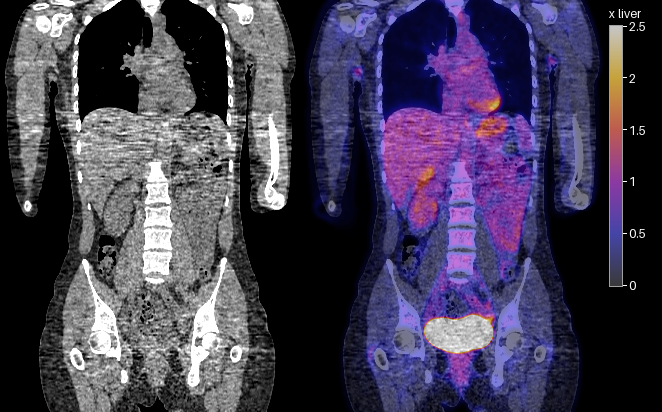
FDG PET/CT, coronal view; left: CT; right: fused PET/CT.
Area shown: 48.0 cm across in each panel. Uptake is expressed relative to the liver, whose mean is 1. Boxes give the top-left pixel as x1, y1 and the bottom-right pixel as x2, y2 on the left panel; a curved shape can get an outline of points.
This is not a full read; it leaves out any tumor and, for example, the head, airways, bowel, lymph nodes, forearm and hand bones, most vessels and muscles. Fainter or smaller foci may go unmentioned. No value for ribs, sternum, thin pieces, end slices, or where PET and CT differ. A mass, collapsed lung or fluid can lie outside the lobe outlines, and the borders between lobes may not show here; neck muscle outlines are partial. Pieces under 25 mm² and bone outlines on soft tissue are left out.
The plane lies in the middle of the trunk.
Bladder at x1=164 y1=334 x2=175 y2=341. Right kidney at x1=103 y1=185 x2=129 y2=237. Liver x1=81 y1=110 x2=147 y2=216: mean uptake on this slice 1.1 times the whole liver's mean. Lower lobe of the left lung x1=189 y1=69 x2=227 y2=124: about 0.2 x liver. Lower lobe of the right lung x1=78 y1=78 x2=137 y2=121: about 0.3 x liver. Middle lobe of the right lung x1=77 y1=60 x2=135 y2=87: about 0.3 x liver. Upper lobe of the left lung x1=161 y1=0 x2=226 y2=80: about 0.2 x liver. Upper lobe of the right lung x1=78 y1=1 x2=143 y2=65: about 0.2 x liver. Pancreas x1=182 y1=147 x2=204 y2=163: about 0.8 x liver. Spleen, x1=209 y1=117 x2=227 y2=159, about 0.8 x liver. The stomach with its contents is at x1=172 y1=114 x2=208 y2=146, about 1.2 x liver. Heart muscle x1=170 y1=82 x2=195 y2=112: up to 2.2 x liver. The left atrium is at x1=144 y1=66 x2=180 y2=99, about 0.9 x liver. Right atrium: x1=139 y1=91 x2=151 y2=105. The left ventricle is at x1=175 y1=88 x2=187 y2=103. Aorta x1=158 y1=120 x2=171 y2=163 and x1=155 y1=37 x2=173 y2=49: about 0.8 x liver. The left iliac vein is at x1=167 y1=271 x2=176 y2=282 and x1=180 y1=287 x2=185 y2=300. The right iliac vein is at x1=127 y1=276 x2=141 y2=300, about 0.7 x liver. The pulmonary artery is at x1=134 y1=45 x2=177 y2=64, about 0.8 x liver. The left gluteus maximus is at x1=216 y1=367 x2=240 y2=408 and x1=238 y1=314 x2=245 y2=342, about 0.2 x liver. Right gluteus maximus x1=71 y1=369 x2=93 y2=410 and x1=65 y1=330 x2=69 y2=342: about 0.2 x liver. The left gluteus medius is at x1=219 y1=264 x2=243 y2=342, about 0.2 x liver. The right gluteus medius is at x1=64 y1=267 x2=86 y2=346, about 0.2 x liver. Left gluteus minimus x1=214 y1=296 x2=228 y2=341: about 0.3 x liver. Right gluteus minimus x1=82 y1=290 x2=94 y2=342: about 0.3 x liver. Left iliopsoas muscle outline 174,205 179,214 179,220 184,230 191,257 191,269 193,270 191,292 195,295 201,286 210,281 217,270 217,279 209,297 196,310 192,310 187,303 185,289 181,285 174,269 173,258 175,251 172,242 174,223 171,219 171,210: about 0.2 x liver. Right iliopsoas muscle outline 137,205 140,205 143,210 141,260 132,286 118,308 112,310 98,295 89,270 90,267 104,286 113,290 115,288 115,265 119,259 124,240 133,225: about 0.2 x liver. Left iliac bone, acetabulum and ischium, outline 224,257 226,260 224,262 224,272 214,296 212,308 217,333 215,336 207,336 202,340 203,344 209,347 209,352 198,364 198,383 195,386 190,386 187,383 187,374 192,367 191,345 194,317 200,306 208,300 213,292 219,278 221,260, about 0.5 x liver. The right iliac bone and acetabulum are at outline 82,260 88,262 89,276 97,295 111,309 114,315 114,326 118,334 118,360 116,357 106,354 107,350 114,346 112,340 104,333 96,333 92,330 95,322 95,302 89,280 82,266, about 0.5 x liver. Right ischiopubic ramus and ischium at x1=120 y1=369 x2=127 y2=383. Sacrum: x1=145 y1=277 x2=163 y2=283. Right clavicle: x1=53 y1=0 x2=72 y2=6. Left femur x1=201 y1=333 x2=219 y2=351 and x1=230 y1=346 x2=240 y2=361: about 0.1 x liver. The right femur is at x1=89 y1=331 x2=110 y2=354 and x1=70 y1=347 x2=83 y2=368, about 0.1 x liver. Left humerus x1=265 y1=116 x2=278 y2=201: about 0.1 x liver. Right humerus at x1=35 y1=13 x2=50 y2=33 and x1=24 y1=201 x2=30 y2=210. Left scapula x1=228 y1=3 x2=252 y2=24: about 0.5 x liver. Right scapula, x1=49 y1=9 x2=71 y2=36 and x1=34 y1=3 x2=47 y2=12, about 0.5 x liver. The vertebrae (parts of 7 levels) are at x1=141 y1=0 x2=158 y2=6 and x1=145 y1=6 x2=156 y2=14 and x1=148 y1=163 x2=165 y2=181 and x1=145 y1=183 x2=169 y2=203 and x1=144 y1=207 x2=171 y2=225 and x1=144 y1=229 x2=171 y2=248 and x1=143 y1=251 x2=170 y2=273, about 0.9 x liver. Right ribs at x1=103 y1=0 x2=119 y2=11 and x1=84 y1=16 x2=91 y2=24 and x1=74 y1=35 x2=79 y2=43 and x1=73 y1=51 x2=77 y2=61 and x1=72 y1=66 x2=76 y2=77 and x1=74 y1=84 x2=77 y2=94 and x1=73 y1=101 x2=77 y2=112 and x1=76 y1=119 x2=80 y2=131 and x1=77 y1=141 x2=79 y2=153 and x1=78 y1=172 x2=81 y2=182 and x1=87 y1=205 x2=89 y2=209. The left ribs are at x1=189 y1=0 x2=196 y2=3 and x1=207 y1=7 x2=214 y2=15 and x1=222 y1=23 x2=226 y2=33 and x1=225 y1=41 x2=228 y2=50 and x1=227 y1=56 x2=231 y2=65 and x1=227 y1=76 x2=231 y2=87 and x1=227 y1=95 x2=231 y2=106 and x1=227 y1=113 x2=229 y2=124 and x1=227 y1=133 x2=229 y2=144 and x1=229 y1=160 x2=231 y2=171 and x1=225 y1=198 x2=228 y2=206.
Increased uptake in or close to the bladder lies at x1=120 y1=315 x2=188 y2=352; peak above the display maximum of 2.5 x liver. The bladder's uptake reaches beyond its CT outline.